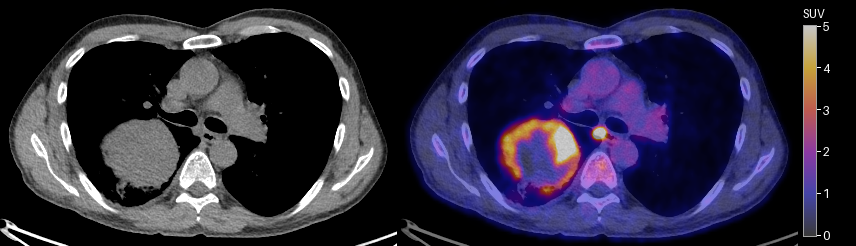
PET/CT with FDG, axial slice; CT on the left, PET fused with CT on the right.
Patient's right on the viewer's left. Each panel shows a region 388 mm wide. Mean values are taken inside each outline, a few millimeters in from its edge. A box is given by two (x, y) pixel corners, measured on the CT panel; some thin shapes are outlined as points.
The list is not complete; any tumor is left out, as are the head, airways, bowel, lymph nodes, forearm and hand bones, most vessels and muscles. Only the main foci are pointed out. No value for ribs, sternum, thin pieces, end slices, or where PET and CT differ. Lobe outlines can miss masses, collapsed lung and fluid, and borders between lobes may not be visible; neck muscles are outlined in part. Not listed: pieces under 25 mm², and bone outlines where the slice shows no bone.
The slice passes through the chest.
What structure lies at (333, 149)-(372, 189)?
Left scapula.
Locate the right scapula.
Outline (32, 135) (35, 135) (43, 145) (49, 166) (54, 174) (74, 188) (78, 194) (70, 192) (52, 174) (46, 160) (35, 150) (31, 141).
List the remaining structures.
Right ribs: (109, 36)-(132, 42) and (66, 50)-(82, 68) and (58, 84)-(66, 103) and (61, 124)-(70, 151) and (80, 176)-(115, 212)
Left lower lobe: (223, 137)-(326, 216); SUVmean 0.4
Vertebra: (180, 152)-(214, 189) and (176, 194)-(217, 211); SUVmean 2.1
Right deep back muscles: (155, 204)-(193, 224); SUVmean 0.9
Right upper lobe: (67, 41)-(192, 151) and (166, 123)-(175, 129); SUVmean 0.4
Pulmonary artery: (207, 81)-(261, 139); SUVmean 1.5
Right lower lobe: outline (93, 146) (98, 153) (94, 161) (95, 172) (114, 188) (118, 196) (123, 196) (127, 190) (141, 200) (154, 197) (132, 206) (107, 199) (93, 185) (78, 160) (78, 150) and outline (175, 127) (189, 129) (186, 129) (183, 135) (188, 141) (193, 141) (195, 144) (186, 153) (180, 165) (182, 146) (179, 139) (171, 131)
Left upper lobe: (213, 33)-(340, 156); SUVmean 0.4
Sternum: (183, 35)-(220, 48)
Left ribs: (268, 26)-(278, 32) and (311, 40)-(332, 57) and (340, 79)-(348, 100) and (334, 126)-(344, 151) and (291, 182)-(321, 214)
Left deep back muscles: (203, 206)-(241, 226); SUVmean 0.8
Aorta: (179, 58)-(217, 94) and (210, 138)-(237, 168); SUVmean 1.5
Increased uptake in the chest, right of the midline, next to the right upper lobe and the right lower lobe covers (99, 118)-(178, 194) (peak above SUV 5, the top of the scale). Focal uptake in the chest, near the midline, next to the right lower lobe, at (190, 126)-(208, 140): peak above SUV 5, the top of the scale.